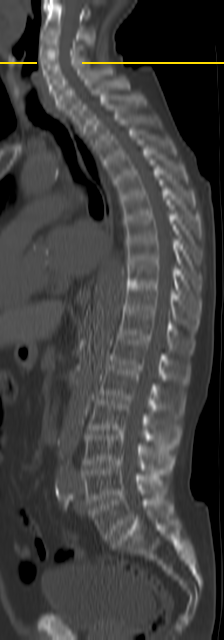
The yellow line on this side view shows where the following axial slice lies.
The slice is at C4.
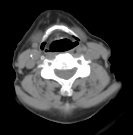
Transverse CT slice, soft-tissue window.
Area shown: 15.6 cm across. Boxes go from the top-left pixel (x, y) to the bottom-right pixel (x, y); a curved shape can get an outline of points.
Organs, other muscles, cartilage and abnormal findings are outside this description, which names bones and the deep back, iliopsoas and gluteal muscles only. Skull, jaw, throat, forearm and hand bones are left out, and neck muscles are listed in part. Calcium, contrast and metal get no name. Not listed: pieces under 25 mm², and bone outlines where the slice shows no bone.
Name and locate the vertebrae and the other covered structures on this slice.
C4 vertebra at (40, 54) to (89, 95). Part of C5 at (77, 66) to (88, 71).